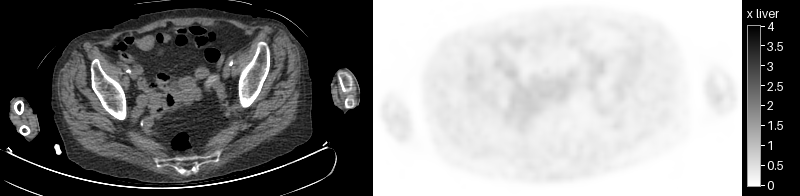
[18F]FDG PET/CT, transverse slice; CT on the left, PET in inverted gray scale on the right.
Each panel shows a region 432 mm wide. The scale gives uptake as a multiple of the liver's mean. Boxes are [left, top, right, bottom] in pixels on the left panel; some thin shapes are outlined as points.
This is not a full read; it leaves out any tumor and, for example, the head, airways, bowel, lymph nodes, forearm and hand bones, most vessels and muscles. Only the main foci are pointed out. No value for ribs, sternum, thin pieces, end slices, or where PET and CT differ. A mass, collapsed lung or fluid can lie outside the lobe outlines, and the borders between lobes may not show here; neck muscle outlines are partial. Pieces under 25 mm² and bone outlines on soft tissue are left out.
Pelvis.
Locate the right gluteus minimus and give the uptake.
Outline 78,59 84,64 87,85 102,106 103,112 91,106 75,83; mean uptake 0.3 times the liver's.
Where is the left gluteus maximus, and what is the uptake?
Outline 293,95 297,99 296,112 285,128 238,157 229,161 223,159 224,153 235,142 278,112; mean uptake 0.3 times the liver's.
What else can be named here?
Left iliopsoas: outline 261,31 266,31 266,37 257,44 254,54 242,70 237,74 233,73 235,59; mean uptake 0.3 times the liver's
Left external iliac vein: [222, 65, 230, 78]
Right external iliac vein: [130, 71, 137, 80]
Right ilium: [91, 59, 126, 119]; mean uptake 0.5 times the liver's
Left ilium: [239, 42, 269, 107]; mean uptake 0.5 times the liver's
Right gluteus maximus: outline 66,113 93,131 147,155 155,168 146,169 85,148 69,131 64,117; mean uptake 0.3 times the liver's
Left gluteus medius: outline 283,40 288,40 297,54 296,82 281,105 263,117 255,118 253,114 258,105 287,72 288,56 283,48; mean uptake 0.3 times the liver's
Right iliopsoas: outline 90,49 97,50 125,73 127,77 125,86 121,86 106,73 100,63 89,54; mean uptake 0.4 times the liver's
Left external iliac artery: [227, 58, 233, 66]
Sacrum: [155, 151, 220, 173]; mean uptake 0.2 times the liver's
Left gluteus minimus: outline 277,40 281,41 283,49 283,67 265,96 258,99 274,64 274,44; mean uptake 0.3 times the liver's
Right external iliac artery: [124, 66, 130, 72]
Right gluteus medius: outline 67,63 72,65 72,87 75,94 95,118 110,126 109,130 81,121 66,110 60,96 60,77; mean uptake 0.3 times the liver's